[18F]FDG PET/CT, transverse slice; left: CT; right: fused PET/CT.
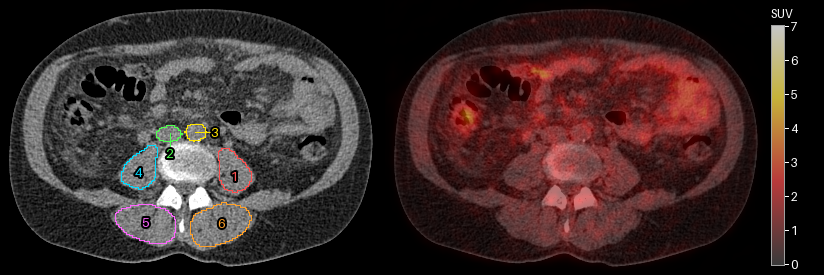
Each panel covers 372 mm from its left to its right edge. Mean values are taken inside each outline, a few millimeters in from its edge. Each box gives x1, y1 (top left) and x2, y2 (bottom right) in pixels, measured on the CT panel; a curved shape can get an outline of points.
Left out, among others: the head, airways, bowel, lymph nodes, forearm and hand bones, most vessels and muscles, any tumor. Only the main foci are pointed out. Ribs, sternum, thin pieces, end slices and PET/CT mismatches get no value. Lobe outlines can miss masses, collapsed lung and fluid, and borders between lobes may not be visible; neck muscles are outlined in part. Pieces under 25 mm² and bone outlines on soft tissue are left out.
Abdominal level.
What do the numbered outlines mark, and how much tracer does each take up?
1: left psoas, SUVmean about 1.3
2: inferior vena cava, SUVmean about 1.6
3: aorta, SUVmean about 1.7
4: right psoas, SUVmean about 1.0
5: right deep back muscles, SUVmean about 0.9
6: left deep back muscles, SUVmean about 1.0
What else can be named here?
Vertebrae (parts of two levels): x1=161 y1=144 x2=197 y2=180 and x1=156 y1=185 x2=174 y2=206 and x1=196 y1=187 x2=211 y2=206 and x1=167 y1=193 x2=180 y2=207 and x1=189 y1=195 x2=203 y2=207 and x1=179 y1=221 x2=183 y2=231